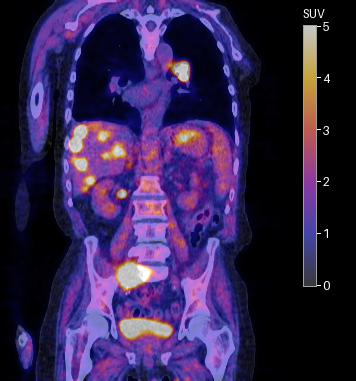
18F-FDG PET/CT, coronal reformat; PET fused with CT.
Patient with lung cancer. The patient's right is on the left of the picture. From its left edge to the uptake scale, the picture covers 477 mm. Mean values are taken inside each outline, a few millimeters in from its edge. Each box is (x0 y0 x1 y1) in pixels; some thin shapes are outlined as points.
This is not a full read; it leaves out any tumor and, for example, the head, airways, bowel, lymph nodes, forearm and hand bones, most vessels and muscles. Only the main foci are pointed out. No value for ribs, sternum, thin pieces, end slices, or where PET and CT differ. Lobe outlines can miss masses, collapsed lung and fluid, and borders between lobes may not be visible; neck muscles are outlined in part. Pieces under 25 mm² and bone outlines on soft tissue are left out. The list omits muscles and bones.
The plane lies in the middle of the trunk.
[{"structure": "left adrenal gland", "location": "(164 146 173 162)"}, {"structure": "urinary bladder", "location": "(139 321 171 337) and (119 321 136 337)", "uptake": "peak over SUV 5, where the scale ends"}, {"structure": "left kidney", "location": "(176 190 197 209) and (190 173 198 187)", "uptake": "SUVmean about 2.2"}, {"structure": "right kidney", "location": "(91 178 120 219)", "uptake": "SUVmean about 2.2"}, {"structure": "liver", "location": "(69 120 130 196)", "uptake": "SUVmean about 1.9 outside the foci"}, {"structure": "left lower lobe", "location": "(163 36 234 138)", "uptake": "SUVmean about 0.3"}, {"structure": "right lower lobe", "location": "(79 94 139 132) and (124 58 142 82)", "uptake": "SUVmean about 0.4"}, {"structure": "right middle lobe", "location": "(72 83 111 119)", "uptake": "SUVmean about 0.3"}, {"structure": "left upper lobe", "location": "(164 15 217 52)", "uptake": "SUVmean about 0.3"}, {"structure": "right upper lobe", "location": "(74 15 140 95)", "uptake": "SUVmean about 0.3"}, {"structure": "spleen", "location": "outline 193,120 211,122 223,131 228,141 229,153 231,154 231,177 229,178 229,187 222,198 219,198 216,194 215,180 218,175 212,159 214,135 206,125", "uptake": "SUVmean about 2.4"}, {"structure": "stomach", "location": "(163 124 206 157)", "uptake": "SUVmean about 2.9; in or next to it: peak over SUV 5, where the scale ends"}, {"structure": "left atrium", "location": "(129 88 154 102)"}, {"structure": "aorta", "location": "(141 88 167 172) and (157 43 171 76)", "uptake": "SUVmean about 1.9"}, {"structure": "left iliac vein", "location": "(171 274 178 284)"}, {"structure": "inferior vena cava", "location": "(125 126 129 132) and (127 150 130 157)"}, {"structure": "pulmonary artery", "location": "(180 71 187 78)"}]
Increased uptake in or close to the urinary bladder lies at (119 319 171 337); peak over SUV 5, where the scale ends. On PET there is increased uptake at (117 190 126 198), in or next to the right kidney (peak over SUV 5, where the scale ends).
There is a focus of increased uptake in the left lung field, in or next to the left lower lobe (peak over SUV 5, where the scale ends), at (172 60 189 82). There is a focus of increased uptake in the liver (peak over SUV 5, where the scale ends), at (69 126 86 151). Focal uptake in the liver, at (73 158 86 170): peak over SUV 5, where the scale ends. A focus of increased uptake lies at the edge of the sacrum, at (116 263 150 288); peak over SUV 5, where the scale ends. Focal uptake over the liver, at (85 176 93 185): peak over SUV 5, where the scale ends. There is a focus of increased uptake in the liver (peak over SUV 5, where the scale ends), at (112 145 124 157).